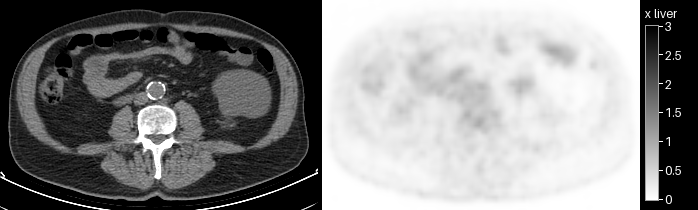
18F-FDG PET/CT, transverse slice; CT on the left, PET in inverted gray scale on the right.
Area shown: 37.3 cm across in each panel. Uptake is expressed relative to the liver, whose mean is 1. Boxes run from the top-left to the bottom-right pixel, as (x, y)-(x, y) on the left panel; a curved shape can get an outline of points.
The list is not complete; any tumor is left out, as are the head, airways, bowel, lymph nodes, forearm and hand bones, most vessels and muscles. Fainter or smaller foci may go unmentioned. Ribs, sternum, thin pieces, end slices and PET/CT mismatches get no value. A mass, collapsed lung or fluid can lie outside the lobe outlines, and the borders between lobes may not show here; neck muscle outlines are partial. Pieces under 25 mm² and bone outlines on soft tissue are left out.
Abdomen.
Aorta, (146, 81)-(164, 99), mean uptake 0.7 times the liver's. The inferior vena cava is at (135, 92)-(146, 104). Left deep back muscles (164, 147)-(211, 186): mean uptake 0.3 times the liver's. Right deep back muscles, (103, 150)-(153, 186), mean uptake 0.3 times the liver's. The left psoas is at (176, 102)-(201, 137), mean uptake 0.2 times the liver's. The right psoas is at (110, 108)-(133, 138), mean uptake 0.3 times the liver's. Vertebra, (134, 106)-(176, 178), mean uptake 0.7 times the liver's.